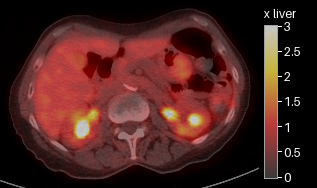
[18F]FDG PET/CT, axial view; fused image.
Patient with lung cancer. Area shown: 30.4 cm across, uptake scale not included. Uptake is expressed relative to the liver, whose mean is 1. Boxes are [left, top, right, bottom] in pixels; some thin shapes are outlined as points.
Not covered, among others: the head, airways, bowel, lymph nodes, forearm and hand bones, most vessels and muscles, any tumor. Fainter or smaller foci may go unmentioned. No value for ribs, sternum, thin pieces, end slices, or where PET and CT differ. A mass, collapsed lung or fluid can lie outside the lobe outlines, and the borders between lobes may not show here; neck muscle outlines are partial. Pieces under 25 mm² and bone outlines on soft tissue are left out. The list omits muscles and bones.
The slice passes through the abdomen.
| Structure | Location | Uptake |
|---|---|---|
| gallbladder | [74, 50, 86, 67] | - |
| left kidney | [166, 100, 209, 135] | mean uptake 1.6 times the liver's |
| right kidney | [63, 106, 95, 146] | mean uptake 2.0 times the liver's |
| liver | [33, 33, 119, 138] and [123, 34, 169, 58] | mean uptake on this slice 1.0 times the whole liver's mean |
| pancreas | [114, 60, 156, 74] | mean uptake 0.8 times the liver's |
| stomach | [156, 45, 191, 80] | mean uptake 1.0 times the liver's |
| aorta | [124, 75, 138, 89] | - |
| inferior vena cava | [99, 82, 119, 98] | - |
Increased uptake in or close to the left kidney lies at [163, 109, 175, 118] and [189, 115, 200, 125]; brightest of these: peak above 3 times the liver's mean, the top of the scale. Increased uptake in or close to the right kidney lies at [75, 111, 96, 137]; peak above 3 times the liver's mean, the top of the scale.